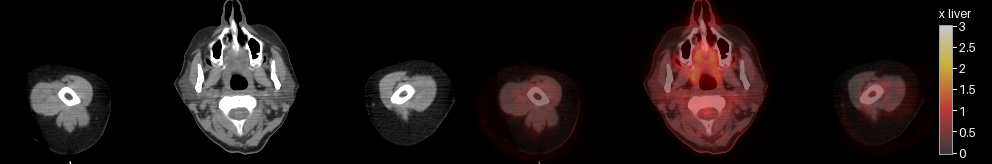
[18F]FDG PET/CT, axial view; left: CT; right: fused PET/CT.
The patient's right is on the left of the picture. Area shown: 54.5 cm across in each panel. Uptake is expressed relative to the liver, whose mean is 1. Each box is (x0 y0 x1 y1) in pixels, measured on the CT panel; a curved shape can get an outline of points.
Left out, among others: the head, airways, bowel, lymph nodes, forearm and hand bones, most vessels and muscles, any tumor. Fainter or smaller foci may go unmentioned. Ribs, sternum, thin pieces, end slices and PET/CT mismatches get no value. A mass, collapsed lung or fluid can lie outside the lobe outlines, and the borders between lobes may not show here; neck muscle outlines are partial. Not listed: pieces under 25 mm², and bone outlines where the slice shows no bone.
Level of the upper cervical spine.
The left humerus is at (391 85 413 103), mean uptake 0.5 times the liver's. Right humerus, (59 87 79 105), mean uptake 0.3 times the liver's. Cervical vertebrae (parts of two levels) at (224 96 251 112) and (219 97 227 109) and (251 98 255 106) and (234 121 243 134).
A focus of increased uptake lies at the level of the upper neck, right of the midline, in front of the spine, at (220 71 226 80); peak uptake 1.5 times the liver's mean.